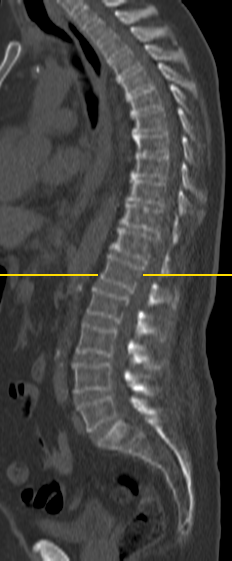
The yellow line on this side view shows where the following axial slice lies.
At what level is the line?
The line crosses the L1 vertebral body.
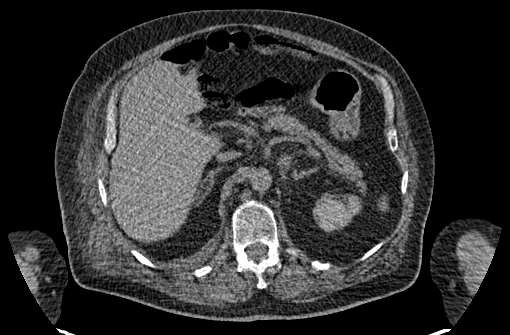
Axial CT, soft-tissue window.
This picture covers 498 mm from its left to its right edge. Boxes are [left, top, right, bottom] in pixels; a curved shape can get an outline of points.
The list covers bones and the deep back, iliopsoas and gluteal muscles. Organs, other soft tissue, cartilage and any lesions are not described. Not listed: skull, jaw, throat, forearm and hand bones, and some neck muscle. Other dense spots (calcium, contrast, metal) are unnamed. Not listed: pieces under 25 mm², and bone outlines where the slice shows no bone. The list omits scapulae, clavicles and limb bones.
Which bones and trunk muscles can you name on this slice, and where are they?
On this slice:
- Part of T12: outline 268,259 272,260 272,266 265,267 261,273 262,281 266,283 266,287 257,287 259,277 252,269 243,267 243,264 246,260 254,265 259,265 263,260
- L1 vertebra: [233, 202, 281, 270]
- Left 9th rib: [389, 131, 397, 150]
- Left 10th rib: [401, 172, 406, 193]
- Left 11th rib: [361, 245, 380, 259]
- Left 12th rib: [312, 262, 328, 268]
- Right 10th rib: [99, 180, 106, 205]
- Right 11th rib: [133, 251, 154, 267]
- Right 12th rib: [196, 266, 211, 275]
- Left deep back muscles: [269, 260, 332, 298]
- Right deep back muscles: [181, 266, 252, 302]